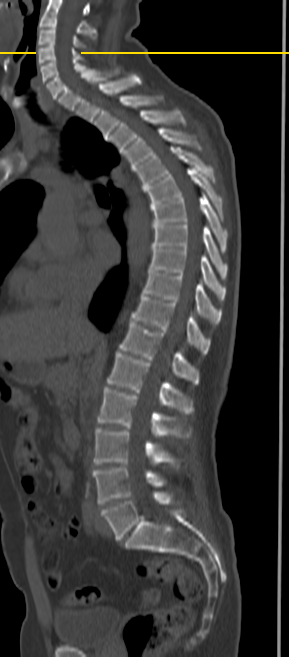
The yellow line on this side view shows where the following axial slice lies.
The line crosses the C4 vertebral body.
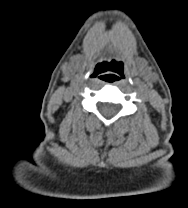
Transverse CT slice, soft-tissue window.
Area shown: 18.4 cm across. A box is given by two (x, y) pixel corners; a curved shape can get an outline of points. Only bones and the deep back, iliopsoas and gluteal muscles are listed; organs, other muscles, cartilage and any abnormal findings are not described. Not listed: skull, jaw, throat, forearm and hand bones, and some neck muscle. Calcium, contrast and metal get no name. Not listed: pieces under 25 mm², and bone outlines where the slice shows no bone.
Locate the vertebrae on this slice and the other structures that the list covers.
C4: (82, 86)-(138, 125)